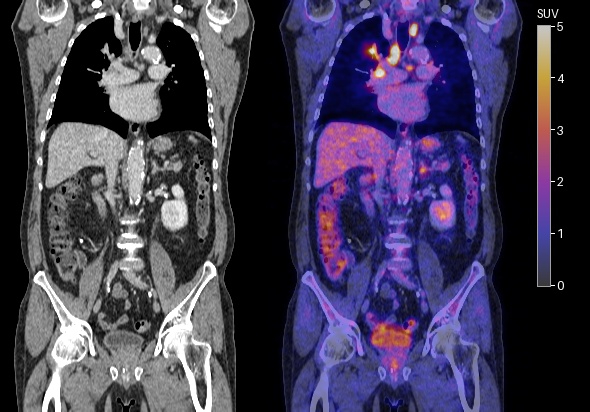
[18F]FDG PET/CT, coronal slice; left: CT; right: fused PET/CT.
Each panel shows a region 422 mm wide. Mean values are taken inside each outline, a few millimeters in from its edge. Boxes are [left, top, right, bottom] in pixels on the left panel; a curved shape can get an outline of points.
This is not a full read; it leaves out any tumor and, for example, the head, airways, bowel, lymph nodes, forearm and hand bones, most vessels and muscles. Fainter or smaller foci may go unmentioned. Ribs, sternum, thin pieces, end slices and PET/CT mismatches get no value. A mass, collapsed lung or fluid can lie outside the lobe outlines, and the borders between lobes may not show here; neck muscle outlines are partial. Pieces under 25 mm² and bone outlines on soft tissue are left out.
The plane lies in the middle of the trunk.
Structures:
- Left adrenal gland: [151, 161, 163, 175]
- Urinary bladder: [103, 330, 142, 345]; peak SUV 3.8 in this picture
- Left kidney: [161, 185, 186, 229]; SUVmean about 2.0
- Liver: [45, 124, 111, 188] and [118, 139, 125, 158]; SUVmean about 2.2
- Left lower lobe: [147, 82, 211, 139]; SUVmean about 0.5
- Right lower lobe: [49, 82, 126, 138]; SUVmean about 0.5
- Right middle lobe: [60, 75, 104, 100]; SUVmean about 0.9
- Left upper lobe: [157, 22, 203, 104]; SUVmean about 0.8
- Right upper lobe: [62, 17, 120, 78]; SUVmean about 0.6
- Pancreas: [165, 161, 182, 171]; SUVmean about 1.8
- Spleen: [189, 137, 195, 141]
- Stomach: [151, 137, 172, 151]
- Left atrium: [110, 84, 154, 119]; SUVmean about 1.6
- Aorta: [126, 142, 143, 203] and [141, 47, 158, 59]; SUVmean about 1.6
- Left iliac artery: [149, 288, 156, 297]
- Left iliac vein: [122, 270, 143, 287] and [152, 302, 159, 312]; SUVmean about 1.4
- Right common iliac vein: [108, 260, 118, 280]
- Right iliac vein: [93, 300, 100, 312]
- Inferior vena cava: [105, 133, 119, 214]; SUVmean about 1.9
- Portal and splenic vein: [163, 161, 168, 164] and [91, 152, 95, 156]
- Pulmonary artery: [104, 66, 137, 83] and [148, 64, 165, 80]; SUVmean about 1.5 away from the focus
- Left gluteus medius: [206, 277, 219, 334]; SUVmean about 1.0
- Right gluteus medius: [25, 296, 41, 342]; SUVmean about 0.9
- Left gluteus minimus: [192, 288, 206, 336]; SUVmean about 0.7
- Right gluteus minimus: [38, 288, 53, 334]; SUVmean about 0.8
- Left iliopsoas: [151, 243, 201, 312]; SUVmean about 0.7
- Right iliopsoas: [51, 260, 101, 319] and [60, 371, 64, 377]; SUVmean about 0.8
- Left ilium and acetabulum: outline 206,260 209,260 214,266 215,274 198,292 189,313 191,329 188,332 183,330 173,332 164,342 163,340 161,341 161,349 158,355 154,355 155,346 159,340 159,330 166,315 182,302 198,284 204,271 204,262; SUVmean about 1.2
- Left inferior pubic (ischiopubic) ramus: [134, 367, 141, 379]
- Left acetabulum: [163, 346, 165, 355]
- Right ilium and acetabulum: outline 37,272 44,273 45,280 67,312 88,324 92,333 90,338 92,339 94,355 91,355 89,345 85,340 81,340 78,336 65,336 63,334 60,329 62,324 51,298 43,287 34,282 34,275; SUVmean about 1.2
- Right inferior pubic (ischiopubic) ramus: [110, 367, 117, 379]
- Left clavicle: [174, 6, 181, 12]
- Right clavicle: [92, 0, 100, 8]
- Left femur: [164, 330, 211, 411]; SUVmean about 0.6
- Right femur: [42, 333, 86, 411]; SUVmean about 0.5
- Left humerus: [205, 0, 236, 23]; SUVmean about 0.4
- Right humerus: [36, 0, 66, 21]; SUVmean about 0.5
- Left scapula: [209, 21, 221, 31]
- Right scapula: [54, 21, 59, 23]
- Vertebrae (parts of three levels): [133, 0, 149, 8] and [123, 232, 134, 237] and [117, 243, 139, 248]; SUVmean about 2.0
- Right ribs: [95, 13, 103, 18] and [77, 24, 85, 31] and [68, 39, 73, 46] and [61, 58, 65, 66] and [55, 77, 60, 85] and [51, 94, 55, 102] and [46, 109, 50, 119] and [40, 131, 44, 141] and [37, 157, 41, 164] and [38, 184, 41, 190]
- Left ribs: [173, 21, 182, 25] and [191, 34, 197, 40] and [199, 52, 203, 59] and [204, 71, 207, 80] and [207, 90, 211, 96] and [208, 105, 212, 111] and [208, 118, 212, 128] and [212, 137, 215, 145] and [213, 159, 217, 168] and [213, 184, 215, 190]
There is a focus of increased uptake in the lower neck or upper chest, near the midline (peak over SUV 5, where the scale ends), at [141, 22, 148, 36]. There is a focus of increased uptake in the chest, right of the midline, next to the right upper lobe and the pulmonary artery (peak over SUV 5, where the scale ends), at [118, 43, 131, 65]. A focus of increased uptake lies at the edge of the pulmonary artery, at [105, 66, 115, 76]; peak over SUV 5, where the scale ends. There is a focus of increased uptake in the right lung field, in or next to the right upper lobe (peak over SUV 5, where the scale ends), at [98, 45, 109, 59].